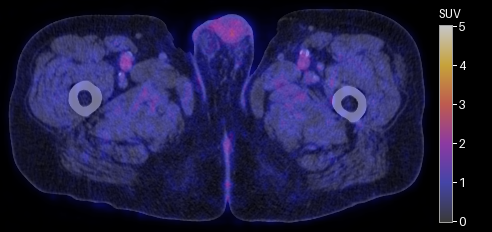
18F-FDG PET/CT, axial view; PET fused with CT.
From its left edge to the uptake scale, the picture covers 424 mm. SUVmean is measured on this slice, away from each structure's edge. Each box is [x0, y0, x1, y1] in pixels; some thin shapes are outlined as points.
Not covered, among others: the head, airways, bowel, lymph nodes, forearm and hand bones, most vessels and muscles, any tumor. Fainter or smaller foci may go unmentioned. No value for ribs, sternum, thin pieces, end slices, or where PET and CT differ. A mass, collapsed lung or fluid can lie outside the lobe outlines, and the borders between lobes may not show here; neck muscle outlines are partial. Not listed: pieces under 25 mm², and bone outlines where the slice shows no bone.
Level of the upper thighs, below the pelvic bones.
Left gluteus maximus [316, 140, 381, 188]: mean SUV 0.5. Right gluteus maximus [65, 148, 133, 181]: mean SUV 0.5. Left femur, [332, 85, 366, 121], mean SUV 0.6. Right femur, [68, 80, 101, 115], mean SUV 0.5.